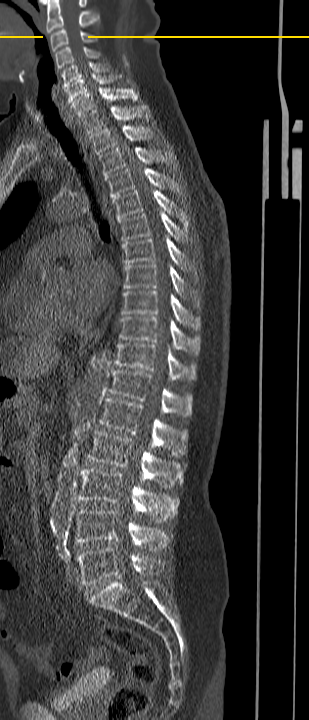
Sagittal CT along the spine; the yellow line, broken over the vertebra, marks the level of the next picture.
The slice is at C3.
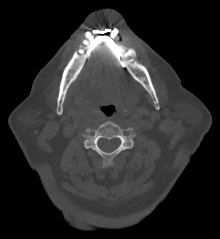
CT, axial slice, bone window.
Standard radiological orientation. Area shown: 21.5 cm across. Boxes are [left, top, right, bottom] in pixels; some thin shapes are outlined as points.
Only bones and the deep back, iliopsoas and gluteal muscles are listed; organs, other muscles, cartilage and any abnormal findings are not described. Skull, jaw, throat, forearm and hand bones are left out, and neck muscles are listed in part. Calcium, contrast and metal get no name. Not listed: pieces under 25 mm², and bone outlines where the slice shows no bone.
Structures:
- C3 vertebra: [82, 121, 135, 168]